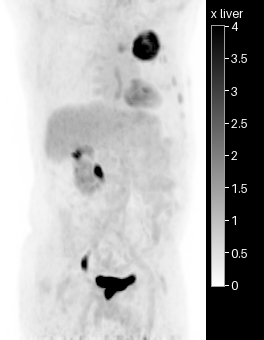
FDG PET maximum intensity projection (MIP), right anterior oblique view, rotated 35°, shoulders to thighs, in inverted gray scale.
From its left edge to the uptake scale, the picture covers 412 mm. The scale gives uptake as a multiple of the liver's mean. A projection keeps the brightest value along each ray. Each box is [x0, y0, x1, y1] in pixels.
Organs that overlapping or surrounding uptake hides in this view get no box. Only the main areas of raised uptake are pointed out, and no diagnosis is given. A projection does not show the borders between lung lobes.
Organs that stand out:
Heart: [97, 67, 165, 113]; peak uptake 2.2 times the liver's mean
Liver: [42, 103, 145, 168]; projected value about 1.1 x the liver's mean
Right kidney: [64, 142, 106, 195]; peak above 4 times the liver's mean, the top of the scale
Urinary bladder: [93, 274, 137, 300]; peak above 4 times the liver's mean, the top of the scale
Increased uptake in the left lung field, in or next to the left upper lobe covers [131, 29, 161, 63] (peak above 4 times the liver's mean, the top of the scale). There is a focus of increased uptake in the chest, left of the midline (peak uptake 1.8 times the liver's mean), at [117, 44, 125, 53].
Further areas of uptake project over the abdomen or pelvis at [80, 254, 88, 270]; peak above 4 times the liver's mean, the top of the scale.